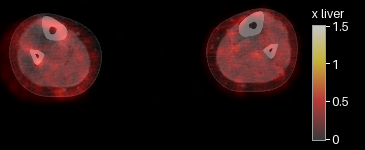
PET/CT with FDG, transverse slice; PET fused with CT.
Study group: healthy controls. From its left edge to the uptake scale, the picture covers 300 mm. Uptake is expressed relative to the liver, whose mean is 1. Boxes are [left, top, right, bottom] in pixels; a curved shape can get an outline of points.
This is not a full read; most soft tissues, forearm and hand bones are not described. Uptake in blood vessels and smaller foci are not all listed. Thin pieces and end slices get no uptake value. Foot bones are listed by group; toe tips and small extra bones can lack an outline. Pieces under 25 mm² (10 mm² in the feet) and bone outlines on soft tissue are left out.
Lower legs.
| Structure | Location | Uptake |
|---|---|---|
| left fibula | [264, 43, 277, 58] | - |
| right fibula | [30, 49, 43, 64] | - |
| left tibia | [238, 11, 263, 37] | mean uptake 0.1 times the liver's |
| right tibia | [41, 16, 67, 41] | mean uptake 0.4 times the liver's |